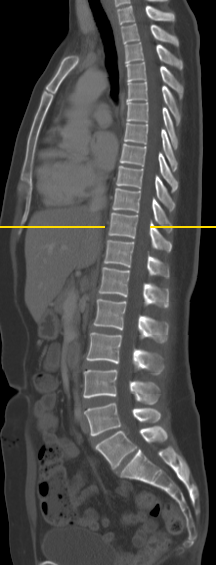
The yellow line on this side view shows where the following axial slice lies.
The line crosses the T11 vertebral body.
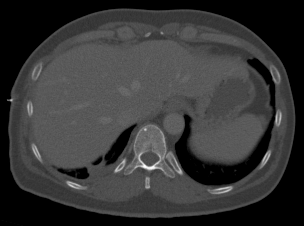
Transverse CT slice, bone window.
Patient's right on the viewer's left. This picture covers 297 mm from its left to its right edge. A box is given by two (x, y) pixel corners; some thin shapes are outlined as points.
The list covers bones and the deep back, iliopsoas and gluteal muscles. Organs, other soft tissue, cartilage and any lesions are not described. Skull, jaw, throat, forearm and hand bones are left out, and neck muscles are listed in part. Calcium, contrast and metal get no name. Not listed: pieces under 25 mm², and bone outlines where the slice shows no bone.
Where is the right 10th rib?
At (66, 180)-(86, 188).
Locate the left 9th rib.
At (260, 151)-(270, 168).
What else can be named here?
Left 8th rib: (275, 109)-(280, 125)
Left 11th rib: (167, 153)-(182, 173)
Left deep back muscles: (152, 174)-(200, 201)
Right 8th rib: (27, 102)-(32, 114)
Right 9th rib: (32, 143)-(42, 162)
Left 7th rib: (271, 65)-(279, 84)
Right 11th rib: (115, 156)-(128, 171)
Right deep back muscles: (97, 172)-(143, 198)
Part of T10: (146, 177)-(149, 188)
T11 vertebra: (124, 125)-(174, 178)
Left 10th rib: (207, 186)-(231, 193)
Right 7th rib: (32, 63)-(42, 79)